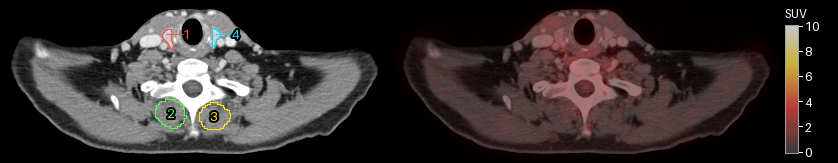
FDG PET/CT, transverse slice; left: CT; right: fused PET/CT.
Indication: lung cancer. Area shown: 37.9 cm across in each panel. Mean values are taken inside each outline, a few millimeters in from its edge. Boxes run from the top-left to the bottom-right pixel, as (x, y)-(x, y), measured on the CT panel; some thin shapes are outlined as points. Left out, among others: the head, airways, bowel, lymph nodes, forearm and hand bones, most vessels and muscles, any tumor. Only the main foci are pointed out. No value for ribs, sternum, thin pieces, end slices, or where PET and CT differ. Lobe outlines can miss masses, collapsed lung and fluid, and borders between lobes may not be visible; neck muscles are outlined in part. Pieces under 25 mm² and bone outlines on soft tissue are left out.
Level of the thoracic inlet.
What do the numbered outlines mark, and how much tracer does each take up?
1: right thyroid lobe
2: right deep back muscles, SUVmean about 0.8
3: left deep back muscles, SUVmean about 0.6
4: left thyroid lobe
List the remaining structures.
Right clavicle: (38, 50)-(47, 55)
Vertebrae (parts of two levels): (178, 59)-(207, 77) and outline (178, 75) (187, 78) (181, 82) (181, 89) (188, 98) (197, 98) (201, 94) (204, 85) (196, 78) (204, 75) (209, 76) (210, 83) (226, 95) (205, 101) (195, 110) (191, 120) (187, 107) (175, 95) (151, 95) (156, 85) (175, 82); SUVmean about 1.4
Right rib: (142, 80)-(157, 91)
Left rib: (218, 78)-(247, 95)